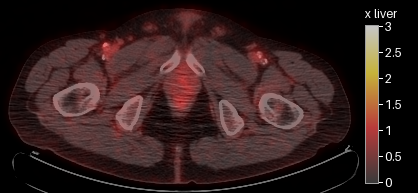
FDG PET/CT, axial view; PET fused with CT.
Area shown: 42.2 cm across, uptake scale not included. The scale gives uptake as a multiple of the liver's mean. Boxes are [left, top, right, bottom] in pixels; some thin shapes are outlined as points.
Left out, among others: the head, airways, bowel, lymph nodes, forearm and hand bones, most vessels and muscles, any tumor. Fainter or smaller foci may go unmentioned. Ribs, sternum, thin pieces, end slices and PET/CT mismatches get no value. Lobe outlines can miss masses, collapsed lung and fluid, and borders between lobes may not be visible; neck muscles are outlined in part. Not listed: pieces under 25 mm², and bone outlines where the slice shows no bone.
Pelvic level.
[{"structure": "left gluteus maximus", "location": "[192, 134, 300, 167]", "uptake": "mean uptake 0.2 times the liver's"}, {"structure": "right gluteus maximus", "location": "[49, 120, 160, 165]", "uptake": "mean uptake 0.2 times the liver's"}, {"structure": "left iliopsoas", "location": "[265, 67, 285, 90]", "uptake": "mean uptake 0.3 times the liver's"}, {"structure": "right iliopsoas", "location": "[76, 59, 99, 80]", "uptake": "mean uptake 0.3 times the liver's"}, {"structure": "left ischium", "location": "[219, 100, 243, 135]", "uptake": "mean uptake 0.3 times the liver's"}, {"structure": "left pubic bone", "location": "[186, 52, 204, 76]"}, {"structure": "right ischium", "location": "[116, 96, 141, 129]", "uptake": "mean uptake 0.4 times the liver's"}, {"structure": "right pubic bone", "location": "[160, 51, 179, 73]"}, {"structure": "left femur", "location": "[258, 93, 303, 128]", "uptake": "mean uptake 0.2 times the liver's"}, {"structure": "right femur", "location": "[53, 82, 99, 116]", "uptake": "mean uptake 0.3 times the liver's"}]